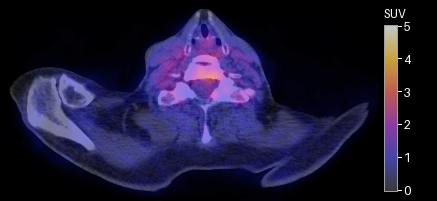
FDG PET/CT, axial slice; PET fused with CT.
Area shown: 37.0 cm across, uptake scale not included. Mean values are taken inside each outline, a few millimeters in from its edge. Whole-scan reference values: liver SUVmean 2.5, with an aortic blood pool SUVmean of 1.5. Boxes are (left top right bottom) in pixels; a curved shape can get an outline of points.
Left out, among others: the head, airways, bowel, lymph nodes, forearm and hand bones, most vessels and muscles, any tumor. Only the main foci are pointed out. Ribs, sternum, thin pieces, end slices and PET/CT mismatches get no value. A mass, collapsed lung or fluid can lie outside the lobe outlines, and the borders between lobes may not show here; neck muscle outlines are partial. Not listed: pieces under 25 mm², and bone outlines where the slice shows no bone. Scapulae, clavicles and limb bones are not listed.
Lower neck.
[{"structure": "left deep back muscles (part)", "location": "(214 110 237 138)", "uptake": "SUVmean 0.8"}, {"structure": "right deep back muscles (part)", "location": "(168 105 197 136)", "uptake": "SUVmean 1.0"}, {"structure": "vertebrae (parts of three levels)", "location": "(194 56 216 62) and outline 215,62 219,63 224,77 231,73 240,76 232,78 231,86 214,98 211,94 220,86 219,79 209,76 186,81 184,71 191,63 197,67 211,67 and (169 74 179 76) and (175 83 196 96) and (218 87 248 102) and (158 90 183 104) and (201 127 210 141)", "uptake": "SUVmean 2.0"}, {"structure": "left rib", "location": "(245 89 253 96)"}]